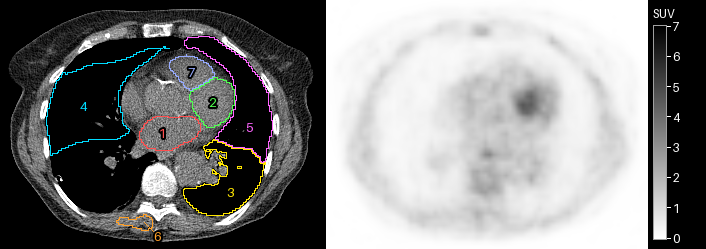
FDG PET/CT, transverse slice; left: CT; right: PET, darker meaning more uptake.
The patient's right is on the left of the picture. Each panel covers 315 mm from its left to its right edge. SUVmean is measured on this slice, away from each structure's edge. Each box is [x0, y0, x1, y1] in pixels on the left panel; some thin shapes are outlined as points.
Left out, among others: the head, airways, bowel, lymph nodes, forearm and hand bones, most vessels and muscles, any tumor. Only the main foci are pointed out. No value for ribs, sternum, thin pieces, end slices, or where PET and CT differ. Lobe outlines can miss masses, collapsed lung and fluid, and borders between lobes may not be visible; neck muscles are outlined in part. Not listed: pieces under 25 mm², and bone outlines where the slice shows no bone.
Chest.
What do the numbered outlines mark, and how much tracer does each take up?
1: left atrium, mean SUV 1.5
2: heart muscle, mean SUV 2.8
3: lower lobe of the left lung, mean SUV 0.5
4: middle lobe of the right lung, mean SUV 0.3
5: upper lobe of the left lung, mean SUV 0.4
6: right paraspinal muscles, mean SUV 1.2
7: right ventricle, mean SUV 1.3
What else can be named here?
Lower lobe of the right lung: [50, 131, 152, 212]; mean SUV 0.5
Upper lobe of the right lung: outline 159,37 175,37 180,44 175,48 165,45 147,47 125,58 92,62 64,71 79,54 99,43
Right atrium: [119, 72, 146, 121]; mean SUV 1.3
Left ventricle: [186, 100, 191, 108]
Aorta: [175, 151, 208, 187] and [144, 80, 180, 113]; mean SUV 1.5
Left paraspinal muscles: [163, 216, 200, 232]; mean SUV 1.1
Sternum: [143, 24, 169, 36]
Vertebra: [143, 165, 175, 196] and [133, 205, 180, 219]; mean SUV 2.3
Right ribs: [78, 42, 91, 51] and [49, 68, 63, 82] and [41, 100, 48, 118] and [44, 139, 49, 158] and [55, 185, 86, 216]
Left ribs: [223, 37, 245, 56] and [261, 74, 272, 93] and [273, 116, 279, 135] and [264, 153, 271, 175] and [215, 203, 248, 224]